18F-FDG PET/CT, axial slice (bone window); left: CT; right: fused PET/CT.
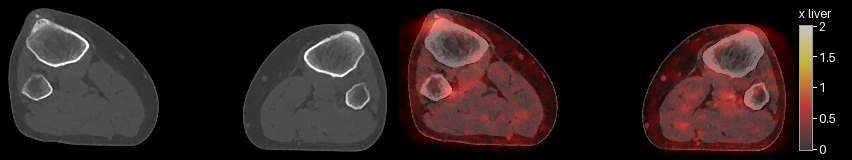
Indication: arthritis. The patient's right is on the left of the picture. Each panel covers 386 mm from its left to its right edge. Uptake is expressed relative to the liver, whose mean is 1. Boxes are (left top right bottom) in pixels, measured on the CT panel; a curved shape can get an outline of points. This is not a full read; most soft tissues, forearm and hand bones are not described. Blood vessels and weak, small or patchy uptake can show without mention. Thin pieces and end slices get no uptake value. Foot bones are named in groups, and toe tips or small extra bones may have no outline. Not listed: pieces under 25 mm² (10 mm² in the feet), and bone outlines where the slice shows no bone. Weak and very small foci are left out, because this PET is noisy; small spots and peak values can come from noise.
The slice passes through the lower legs.
Left fibula, (345 82 370 109), mean uptake 0.3 times the liver's. Right fibula, (21 75 52 100), mean uptake 0.3 times the liver's. Left tibia (304 30 364 77): mean uptake 0.2 times the liver's. Right tibia (26 15 89 66): mean uptake 0.2 times the liver's.